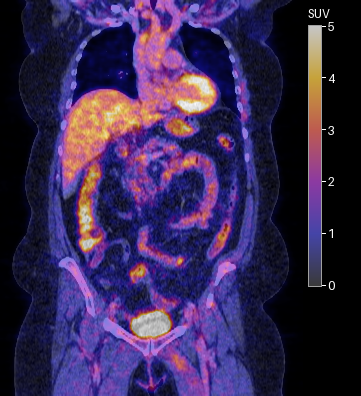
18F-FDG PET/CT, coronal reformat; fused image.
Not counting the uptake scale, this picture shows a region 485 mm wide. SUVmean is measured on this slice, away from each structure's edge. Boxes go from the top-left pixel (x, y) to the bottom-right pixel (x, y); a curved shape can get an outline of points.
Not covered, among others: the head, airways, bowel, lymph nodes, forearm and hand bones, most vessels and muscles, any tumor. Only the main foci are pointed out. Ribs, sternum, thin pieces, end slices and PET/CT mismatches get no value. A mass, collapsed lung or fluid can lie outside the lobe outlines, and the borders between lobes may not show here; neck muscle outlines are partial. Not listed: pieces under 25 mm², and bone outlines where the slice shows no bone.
The plane lies in the middle of the trunk.
| Structure | Location | Uptake |
|---|---|---|
| urinary bladder | (138, 321) to (166, 337) | peak above SUV 5, the top of the scale |
| liver | (62, 88) to (165, 198) | SUVmean 3.2 |
| right lower lobe | outline (84, 86) (99, 87) (97, 89) (91, 89) (90, 91) (82, 93) (74, 102) (72, 102) (76, 88) (83, 88) and (112, 88) to (116, 89) | - |
| right middle lobe | (76, 66) to (136, 97) | SUVmean 0.6 |
| left upper lobe | (181, 24) to (237, 112) | SUVmean 0.5 |
| right upper lobe | (77, 24) to (133, 67) | SUVmean 0.5 |
| pancreas | outline (153, 137) (175, 141) (180, 151) (177, 152) (175, 157) (171, 157) (160, 144) (154, 147) (150, 153) (140, 154) (140, 160) (146, 173) (145, 179) (153, 194) (150, 194) (149, 198) (144, 200) (142, 198) (137, 200) (131, 192) (126, 179) (130, 156) (142, 148) (148, 139) | SUVmean 1.9 |
| stomach | (164, 114) to (199, 138) | SUVmean 2.8 |
| left thyroid lobe | (155, 0) to (164, 12) | - |
| right thyroid lobe | (140, 0) to (149, 5) | - |
| myocardium | outline (190, 73) (206, 75) (215, 84) (215, 89) (217, 90) (215, 104) (205, 112) (184, 112) (183, 110) (178, 110) (173, 104) (173, 99) (175, 99) (177, 103) (185, 107) (201, 107) (211, 97) (211, 90) (204, 80) (200, 78) (182, 80) (185, 75) | SUVmean 3.9 |
| left atrium | (171, 90) to (175, 97) | - |
| right atrium | (138, 77) to (165, 106) | SUVmean 2.4 |
| left ventricle | (173, 79) to (210, 106) | SUVmean 3.7 |
| aorta | (145, 34) to (170, 70) | SUVmean 2.5 |
| left external iliac or femoral artery | (188, 302) to (194, 309) | - |
| right external iliac or femoral artery | (109, 302) to (114, 307) | - |
| left external iliac or femoral vein | (184, 308) to (192, 322) | - |
| right external iliac or femoral vein | (110, 308) to (115, 316) | - |
| inferior vena cava | (141, 103) to (154, 112) | - |
| portal and splenic vein | (141, 150) to (162, 162) and (120, 128) to (126, 134) | SUVmean 2.1 |
| pulmonary artery | (161, 51) to (180, 68) | SUVmean 2.1 |
| right gluteus medius | (58, 280) to (70, 311) | SUVmean 1.1 |
| left gluteus minimus | (223, 278) to (226, 281) | - |
| right gluteus minimus | (66, 272) to (81, 309) | SUVmean 1.2 |
| left iliopsoas | (197, 272) to (218, 341) | SUVmean 1.3 |
| right iliopsoas | (85, 280) to (107, 316) and (80, 332) to (97, 352) | SUVmean 1.2 |
| left pubic bone | (151, 327) to (184, 354) | SUVmean 1.7 |
| left ilium | (216, 261) to (234, 284) and (206, 295) to (212, 307) | SUVmean 1.9 |
| right pubic bone | outline (107, 317) (112, 323) (116, 323) (132, 336) (147, 340) (147, 354) (144, 356) (136, 346) (122, 337) (117, 337) (109, 329) (105, 329) (104, 319) | SUVmean 1.9 |
| right ilium | outline (65, 257) (73, 259) (78, 267) (92, 298) (93, 316) (87, 311) (84, 293) (76, 278) (67, 267) (59, 266) (61, 259) | SUVmean 1.7 |
| left clavicle | (190, 4) to (198, 12) | - |
| right clavicle | (112, 6) to (118, 12) | - |
| right humerus | (71, 0) to (78, 1) | - |
| right ribs | (110, 23) to (121, 27) and (92, 30) to (99, 35) and (80, 41) to (85, 48) and (76, 54) to (81, 61) and (71, 69) to (76, 74) and (71, 83) to (75, 89) and (65, 99) to (71, 108) and (61, 122) to (64, 130) and (58, 146) to (61, 155) | - |
| left ribs | (188, 23) to (200, 27) and (211, 28) to (218, 33) and (224, 41) to (229, 48) and (229, 56) to (234, 63) and (232, 71) to (236, 78) and (235, 86) to (239, 93) and (237, 103) to (241, 112) and (242, 128) to (247, 138) and (244, 154) to (248, 160) | - |
On PET there is increased uptake at (132, 312) to (169, 335), in or next to the urinary bladder (peak above SUV 5, the top of the scale).
There is increased uptake outside the named organs at (82, 238) to (92, 247), (82, 208) to (89, 222) and (84, 225) to (88, 228) (highest among them: peak above SUV 5, the top of the scale).